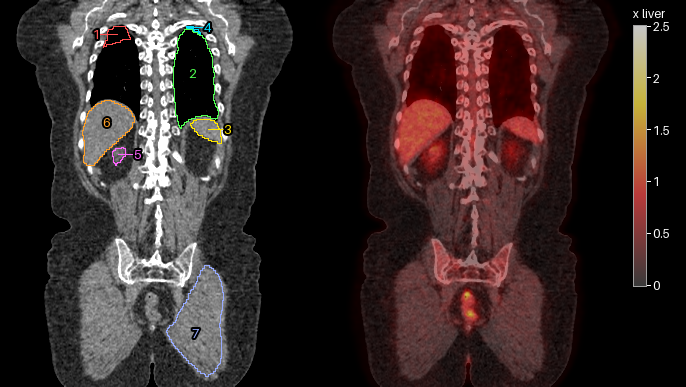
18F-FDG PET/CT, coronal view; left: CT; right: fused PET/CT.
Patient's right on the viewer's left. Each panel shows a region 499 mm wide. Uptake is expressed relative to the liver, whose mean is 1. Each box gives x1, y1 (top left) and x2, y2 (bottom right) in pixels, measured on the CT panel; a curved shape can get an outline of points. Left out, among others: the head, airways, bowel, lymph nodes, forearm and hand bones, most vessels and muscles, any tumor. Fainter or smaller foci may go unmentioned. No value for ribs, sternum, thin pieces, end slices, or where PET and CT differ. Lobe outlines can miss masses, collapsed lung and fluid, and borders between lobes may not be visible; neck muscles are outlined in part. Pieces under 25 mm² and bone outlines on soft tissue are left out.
The plane lies in the back part of the trunk.
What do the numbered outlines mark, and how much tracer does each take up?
1: right upper lobe
2: left lower lobe, mean uptake 0.4 times the liver's
3: spleen, mean uptake 0.8 times the liver's
4: left upper lobe
5: right kidney
6: liver, here 0.9 times the whole liver's mean
7: left gluteus maximus, mean uptake 0.2 times the liver's
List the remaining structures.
Right lower lobe: x1=90 y1=38 x2=139 y2=119; mean uptake 0.4 times the liver's
Left deep back muscles: x1=162 y1=169 x2=203 y2=258 and x1=157 y1=0 x2=174 y2=30; mean uptake 0.3 times the liver's
Right deep back muscles: x1=115 y1=192 x2=154 y2=256 and x1=134 y1=0 x2=153 y2=30; mean uptake 0.2 times the liver's
Right gluteus maximus: x1=82 y1=259 x2=138 y2=374; mean uptake 0.2 times the liver's
Left gluteus medius: x1=195 y1=252 x2=203 y2=264
Right gluteus medius: x1=107 y1=242 x2=117 y2=269; mean uptake 0.2 times the liver's
Left ilium: x1=176 y1=243 x2=195 y2=285; mean uptake 0.6 times the liver's
Right ilium: x1=115 y1=239 x2=133 y2=282; mean uptake 0.6 times the liver's
Sacrum: x1=129 y1=249 x2=181 y2=286; mean uptake 0.5 times the liver's
Left scapula: x1=225 y1=32 x2=234 y2=53 and x1=208 y1=9 x2=226 y2=28 and x1=197 y1=0 x2=212 y2=6
Right scapula: x1=73 y1=35 x2=82 y2=46 and x1=85 y1=7 x2=101 y2=30
Vertebrae (parts of 16 levels): x1=154 y1=10 x2=156 y2=15 and x1=152 y1=21 x2=157 y2=28 and x1=139 y1=25 x2=145 y2=33 and x1=165 y1=25 x2=171 y2=34 and x1=148 y1=31 x2=162 y2=40 and x1=141 y1=41 x2=170 y2=53 and x1=143 y1=53 x2=152 y2=62 and x1=157 y1=53 x2=168 y2=63 and x1=147 y1=64 x2=151 y2=75 and x1=159 y1=64 x2=165 y2=75 and x1=159 y1=81 x2=165 y2=90 and x1=147 y1=82 x2=151 y2=90 and x1=160 y1=95 x2=166 y2=106 and x1=147 y1=97 x2=152 y2=106 and x1=160 y1=108 x2=168 y2=128 and x1=146 y1=110 x2=156 y2=124 and x1=144 y1=125 x2=156 y2=140 and x1=158 y1=125 x2=170 y2=144 and x1=144 y1=139 x2=170 y2=165 and x1=138 y1=158 x2=170 y2=187 and x1=143 y1=176 x2=148 y2=188 and x1=166 y1=176 x2=170 y2=185 and x1=134 y1=185 x2=137 y2=187 and x1=149 y1=188 x2=161 y2=201 and x1=144 y1=199 x2=148 y2=203 and x1=155 y1=205 x2=161 y2=220 and x1=155 y1=221 x2=161 y2=235 and x1=155 y1=236 x2=159 y2=247; mean uptake 0.5 times the liver's
Right ribs: x1=108 y1=13 x2=123 y2=20 and x1=124 y1=23 x2=139 y2=33 and x1=98 y1=26 x2=107 y2=34 and x1=134 y1=38 x2=142 y2=44 and x1=94 y1=41 x2=103 y2=47 and x1=138 y1=51 x2=144 y2=59 and x1=90 y1=54 x2=96 y2=62 and x1=140 y1=64 x2=145 y2=74 and x1=88 y1=70 x2=93 y2=81 and x1=140 y1=79 x2=146 y2=88 and x1=86 y1=91 x2=90 y2=102 and x1=140 y1=95 x2=146 y2=105 and x1=140 y1=107 x2=146 y2=118 and x1=80 y1=111 x2=84 y2=121 and x1=139 y1=126 x2=143 y2=135 and x1=79 y1=138 x2=82 y2=147 and x1=138 y1=147 x2=142 y2=153 and x1=88 y1=164 x2=92 y2=172 and x1=101 y1=182 x2=105 y2=185
Left ribs: x1=172 y1=21 x2=209 y2=31 and x1=205 y1=34 x2=215 y2=42 and x1=169 y1=38 x2=176 y2=46 and x1=211 y1=48 x2=218 y2=56 and x1=167 y1=51 x2=174 y2=59 and x1=165 y1=64 x2=171 y2=74 and x1=214 y1=64 x2=218 y2=74 and x1=165 y1=79 x2=171 y2=88 and x1=214 y1=84 x2=219 y2=93 and x1=166 y1=92 x2=173 y2=102 and x1=218 y1=103 x2=222 y2=113 and x1=169 y1=108 x2=174 y2=116 and x1=172 y1=126 x2=179 y2=134 and x1=221 y1=128 x2=226 y2=140 and x1=172 y1=152 x2=182 y2=163 and x1=214 y1=155 x2=218 y2=166 and x1=200 y1=176 x2=208 y2=179